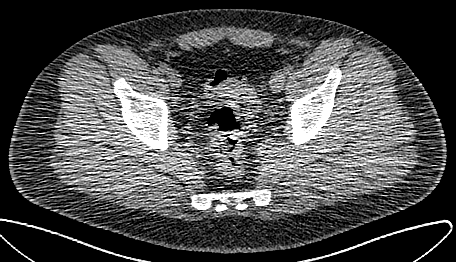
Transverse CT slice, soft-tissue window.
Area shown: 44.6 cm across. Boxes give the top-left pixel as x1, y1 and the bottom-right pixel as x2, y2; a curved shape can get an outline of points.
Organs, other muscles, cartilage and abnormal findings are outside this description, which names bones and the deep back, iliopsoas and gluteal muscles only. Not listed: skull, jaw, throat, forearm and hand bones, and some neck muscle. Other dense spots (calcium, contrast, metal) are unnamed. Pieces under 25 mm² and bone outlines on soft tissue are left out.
Pelvis.
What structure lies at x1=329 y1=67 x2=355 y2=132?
Left gluteus minimus.
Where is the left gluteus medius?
At x1=323 y1=57 x2=407 y2=152.
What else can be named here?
Left iliopsoas: x1=285 y1=42 x2=341 y2=96
Right gluteus maximus: x1=55 y1=133 x2=188 y2=216
Left gluteus maximus: x1=274 y1=137 x2=413 y2=213
Right ilium: x1=114 y1=79 x2=167 y2=150
Right gluteus minimus: outline 95,76 104,77 114,107 136,141 115,132 100,112 92,92
Left ilium: x1=291 y1=68 x2=341 y2=144
Right gluteus medius: x1=60 y1=71 x2=107 y2=142
Sacrum: x1=191 y1=190 x2=270 y2=210
Right iliopsoas: x1=109 y1=51 x2=165 y2=96